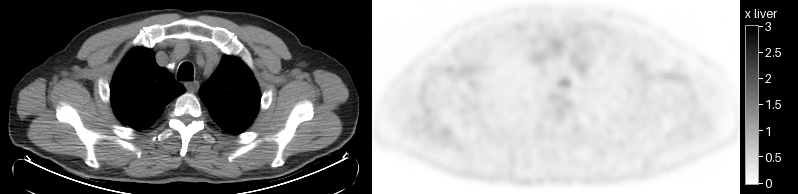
[18F]FDG PET/CT, transverse slice; CT on the left, PET in inverted gray scale on the right.
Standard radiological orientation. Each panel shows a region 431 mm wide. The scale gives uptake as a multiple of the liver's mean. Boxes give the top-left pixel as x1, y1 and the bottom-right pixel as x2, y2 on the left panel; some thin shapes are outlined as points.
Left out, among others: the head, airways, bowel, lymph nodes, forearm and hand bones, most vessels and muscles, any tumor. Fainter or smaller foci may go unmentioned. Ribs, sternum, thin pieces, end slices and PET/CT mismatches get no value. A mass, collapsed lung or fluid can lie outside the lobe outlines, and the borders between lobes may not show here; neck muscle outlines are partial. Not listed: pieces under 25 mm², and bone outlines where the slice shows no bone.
Chest.
[{"structure": "left upper lobe", "location": "x1=199 y1=55 x2=260 y2=133", "uptake": "mean uptake 0.2 times the liver's"}, {"structure": "right upper lobe", "location": "x1=111 y1=47 x2=184 y2=129", "uptake": "mean uptake 0.2 times the liver's"}, {"structure": "left deep back muscles", "location": "x1=190 y1=134 x2=213 y2=158", "uptake": "mean uptake 0.3 times the liver's"}, {"structure": "right deep back muscles", "location": "x1=156 y1=133 x2=180 y2=156", "uptake": "mean uptake 0.3 times the liver's"}, {"structure": "left scapula", "location": "outline 301,100 312,104 313,115 297,125 293,137 283,151 281,164 273,165 279,150 277,142 261,144 239,153 249,143 276,133 284,125 294,104", "uptake": "mean uptake 0.2 times the liver's"}, {"structure": "right scapula", "location": "outline 63,101 78,111 88,128 112,134 128,143 131,148 122,146 112,138 98,138 92,144 96,165 88,164 85,146 73,126 57,118 56,108", "uptake": "mean uptake 0.3 times the liver's"}, {"structure": "sternum", "location": "x1=161 y1=20 x2=214 y2=41"}, {"structure": "vertebrae (parts of two levels)", "location": "x1=174 y1=94 x2=200 y2=116 and outline 172,121 185,127 194,124 202,125 202,128 190,136 183,155 180,153 183,140 179,131 170,126 and x1=158 y1=130 x2=169 y2=139", "uptake": "mean uptake 0.5 times the liver's"}, {"structure": "right ribs", "location": "x1=100 y1=81 x2=109 y2=102 and x1=115 y1=127 x2=132 y2=138"}, {"structure": "left ribs", "location": "x1=238 y1=49 x2=251 y2=66 and x1=261 y1=92 x2=270 y2=109 and x1=239 y1=133 x2=254 y2=142"}]